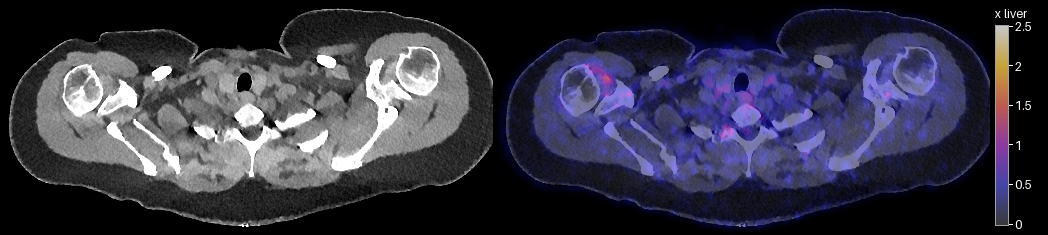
18F-FDG PET/CT, axial view; CT on the left, PET fused with CT on the right.
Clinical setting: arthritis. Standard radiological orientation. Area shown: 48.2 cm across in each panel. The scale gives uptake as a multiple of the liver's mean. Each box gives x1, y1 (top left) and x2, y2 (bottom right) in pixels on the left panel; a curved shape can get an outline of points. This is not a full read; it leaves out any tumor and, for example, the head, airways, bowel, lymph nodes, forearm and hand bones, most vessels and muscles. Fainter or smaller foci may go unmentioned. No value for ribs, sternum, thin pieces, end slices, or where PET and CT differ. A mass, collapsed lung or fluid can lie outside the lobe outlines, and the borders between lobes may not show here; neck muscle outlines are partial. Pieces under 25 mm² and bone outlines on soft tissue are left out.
Lower neck and top of the chest.
[{"structure": "left thyroid lobe", "location": "x1=253 y1=73 x2=267 y2=94"}, {"structure": "right thyroid lobe", "location": "x1=219 y1=73 x2=238 y2=97", "uptake": "mean uptake 0.6 times the liver's"}, {"structure": "left deep back muscles", "location": "x1=258 y1=142 x2=284 y2=173", "uptake": "mean uptake 0.3 times the liver's"}, {"structure": "right deep back muscles", "location": "x1=216 y1=142 x2=248 y2=172", "uptake": "mean uptake 0.3 times the liver's"}, {"structure": "left clavicle", "location": "x1=313 y1=53 x2=333 y2=66"}, {"structure": "right clavicle", "location": "x1=154 y1=64 x2=175 y2=78"}, {"structure": "left humerus", "location": "x1=397 y1=46 x2=439 y2=95", "uptake": "mean uptake 0.3 times the liver's"}, {"structure": "right humerus", "location": "x1=62 y1=64 x2=104 y2=115", "uptake": "mean uptake 0.2 times the liver's"}, {"structure": "left scapula", "location": "outline 377,58 384,59 378,83 385,86 394,81 413,98 399,102 398,115 362,156 356,168 337,171 334,161 358,153 379,129 383,110 369,91 368,82 371,64", "uptake": "mean uptake 0.4 times the liver's"}, {"structure": "right scapula", "location": "outline 119,76 135,93 130,118 163,145 162,155 176,158 178,174 159,177 148,174 136,153 108,132 111,119 107,115 94,117 99,104 119,91", "uptake": "mean uptake 0.5 times the liver's"}, {"structure": "vertebrae (parts of two levels)", "location": "x1=236 y1=107 x2=264 y2=123 and outline 260,121 264,121 276,137 259,147 253,162 253,177 250,177 248,150 239,141 219,143 216,138 217,133 229,132 236,128 236,122 241,122 245,126 239,134 248,142 256,142 263,135 256,125", "uptake": "mean uptake 0.6 times the liver's"}, {"structure": "right rib", "location": "x1=195 y1=127 x2=217 y2=138"}, {"structure": "left ribs", "location": "x1=274 y1=110 x2=314 y2=127 and x1=296 y1=131 x2=326 y2=150"}]